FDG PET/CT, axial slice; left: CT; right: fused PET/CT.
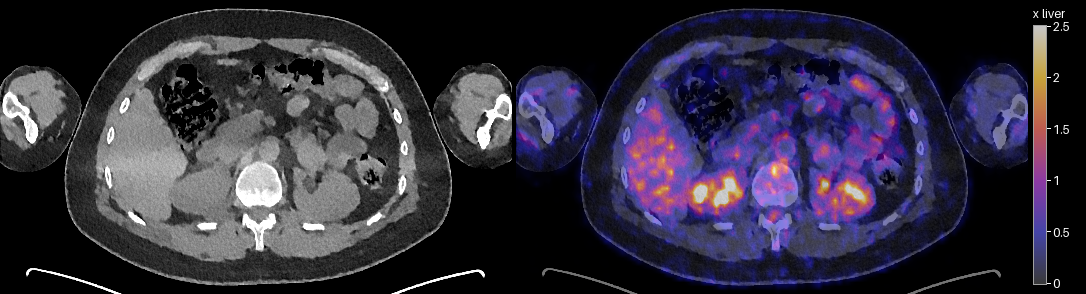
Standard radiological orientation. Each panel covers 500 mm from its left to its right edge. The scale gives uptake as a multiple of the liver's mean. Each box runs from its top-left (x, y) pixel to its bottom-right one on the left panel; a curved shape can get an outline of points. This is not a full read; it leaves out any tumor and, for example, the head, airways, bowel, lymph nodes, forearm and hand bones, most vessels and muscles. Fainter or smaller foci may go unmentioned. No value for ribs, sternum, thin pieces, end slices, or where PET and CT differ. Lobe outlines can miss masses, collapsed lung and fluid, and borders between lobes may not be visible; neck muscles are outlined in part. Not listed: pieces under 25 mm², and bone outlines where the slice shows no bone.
The slice passes through the abdomen.
Left kidney, (295, 171) to (360, 218), mean uptake 1.4 times the liver's. Right kidney, (170, 167) to (231, 212), mean uptake 2.1 times the liver's. Liver, (112, 88) to (183, 218), mean uptake on this slice 1.0 times the whole liver's mean. The pancreas is at (218, 113) to (258, 141), mean uptake 0.6 times the liver's. The aorta is at (259, 136) to (280, 159), mean uptake 0.5 times the liver's. Inferior vena cava (219, 144) to (241, 164): mean uptake 0.7 times the liver's. Left deep back muscles, (266, 225) to (344, 256), mean uptake 0.2 times the liver's. Right deep back muscles (174, 226) to (253, 257): mean uptake 0.3 times the liver's. Left humerus (477, 93) to (511, 150): mean uptake 0.2 times the liver's. Right humerus (3, 91) to (37, 144): mean uptake 0.4 times the liver's. Vertebrae (parts of two levels) (236, 162) to (280, 205) and (241, 213) to (248, 227) and (269, 213) to (277, 227) and (244, 220) to (272, 250): mean uptake 0.9 times the liver's. The right ribs are at (120, 98) to (128, 113) and (107, 128) to (113, 142) and (104, 168) to (111, 187) and (129, 212) to (145, 224) and (198, 223) to (217, 228). Left ribs: (380, 81) to (388, 91) and (394, 109) to (400, 122) and (401, 141) to (407, 154) and (400, 177) to (405, 193) and (368, 214) to (380, 224) and (302, 223) to (323, 229).
On PET there is increased uptake at (305, 180) to (312, 189) and (328, 183) to (349, 201), in or next to the left kidney (highest among them: peak above 2.5 times the liver's mean, the top of the scale). Increased uptake in or close to the right kidney lies at (177, 184) to (191, 202) and (197, 177) to (224, 206); highest among them: peak above 2.5 times the liver's mean, the top of the scale.